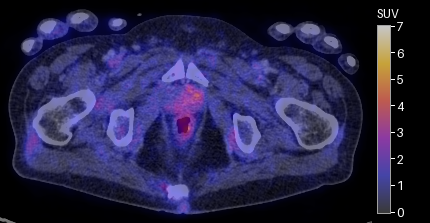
PET/CT with FDG, axial view; PET fused with CT.
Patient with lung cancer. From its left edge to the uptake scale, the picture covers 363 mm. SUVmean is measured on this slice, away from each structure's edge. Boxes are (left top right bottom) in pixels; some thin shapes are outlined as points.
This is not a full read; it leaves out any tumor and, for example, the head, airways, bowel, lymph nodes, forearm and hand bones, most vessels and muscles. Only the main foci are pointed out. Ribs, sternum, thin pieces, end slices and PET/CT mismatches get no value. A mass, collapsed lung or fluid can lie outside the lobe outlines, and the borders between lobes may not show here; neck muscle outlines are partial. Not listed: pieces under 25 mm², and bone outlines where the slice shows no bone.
Pelvis.
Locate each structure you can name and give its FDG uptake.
The left gluteus maximus is at (201 153 333 190), SUVmean 0.7. The right gluteus maximus is at (29 147 156 193), SUVmean 0.8. Left iliopsoas (280 74 302 93): SUVmean 0.8. The right iliopsoas is at (64 62 94 86), SUVmean 0.9. Left ischium (234 113 259 153): SUVmean 1.1. Left pubic body: (186 62 207 86). The right ischium is at (108 108 133 146), SUVmean 1.5. Right pubic body (161 60 184 83): SUVmean 1.6. Coccyx or lowest sacrum at (168 184 187 198). The left femur is at (275 97 337 149), SUVmean 0.5. The right femur is at (33 89 95 144), SUVmean 0.7.